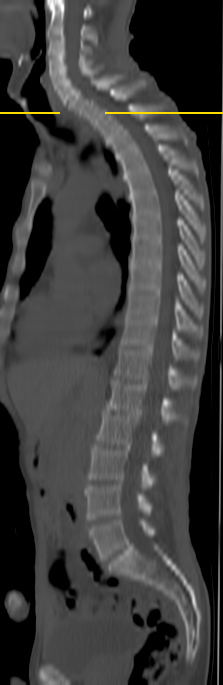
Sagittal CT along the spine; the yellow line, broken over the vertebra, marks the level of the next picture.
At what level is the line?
The slice is at T1.
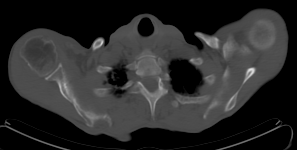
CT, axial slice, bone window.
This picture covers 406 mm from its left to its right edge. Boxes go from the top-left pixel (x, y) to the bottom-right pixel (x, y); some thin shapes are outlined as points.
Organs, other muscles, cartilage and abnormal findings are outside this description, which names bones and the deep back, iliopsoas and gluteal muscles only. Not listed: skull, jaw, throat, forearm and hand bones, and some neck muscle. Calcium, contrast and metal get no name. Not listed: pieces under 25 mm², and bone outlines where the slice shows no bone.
The part of C7 is at (138, 50) to (153, 58). The T1 vertebra is at (136, 58) to (161, 76). The part of T2 is at outline (156, 77) (160, 78) (167, 91) (155, 102) (152, 116) (147, 99) (141, 93) (129, 92) (129, 89) (138, 81) (150, 93) (153, 93) (159, 87). The part of T3 is at (171, 101) to (177, 106). Left 1st rib at (189, 58) to (201, 65) and (159, 59) to (163, 63). The left 2nd rib is at (204, 75) to (214, 84) and (163, 74) to (169, 79). Left 3rd rib at (173, 93) to (208, 103). Right 1st rib: (97, 66) to (110, 72). Right 2nd rib at (95, 88) to (108, 96) and (122, 82) to (133, 88). The left clavicle is at (197, 33) to (219, 48). The right clavicle is at (93, 39) to (102, 49). Left humerus: (249, 20) to (275, 50). The right humerus is at (21, 39) to (55, 76). The left scapula is at outline (250, 67) (255, 70) (239, 89) (234, 105) (224, 110) (225, 105) (220, 103) (205, 117) (214, 96) (212, 95) (222, 83) (219, 82) (223, 73) (226, 71) (230, 73) (229, 83) (232, 84) (229, 86) (232, 86) (226, 92) (231, 93) (240, 86) (246, 69) and (222, 38) to (251, 57). Right scapula at outline (59, 63) (67, 74) (78, 101) (82, 101) (85, 106) (92, 104) (90, 105) (95, 108) (93, 109) (95, 112) (107, 114) (111, 119) (110, 126) (103, 118) (97, 119) (92, 126) (88, 125) (73, 104) (61, 94) (58, 84) (54, 80) (45, 78). Left deep back muscles: (157, 97) to (175, 117). Right deep back muscles: (128, 94) to (148, 118).